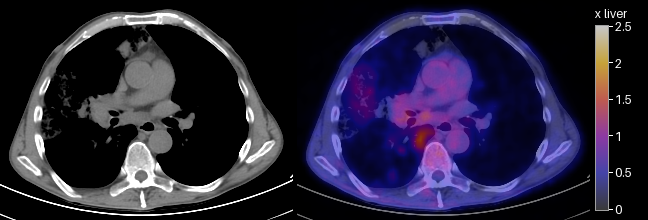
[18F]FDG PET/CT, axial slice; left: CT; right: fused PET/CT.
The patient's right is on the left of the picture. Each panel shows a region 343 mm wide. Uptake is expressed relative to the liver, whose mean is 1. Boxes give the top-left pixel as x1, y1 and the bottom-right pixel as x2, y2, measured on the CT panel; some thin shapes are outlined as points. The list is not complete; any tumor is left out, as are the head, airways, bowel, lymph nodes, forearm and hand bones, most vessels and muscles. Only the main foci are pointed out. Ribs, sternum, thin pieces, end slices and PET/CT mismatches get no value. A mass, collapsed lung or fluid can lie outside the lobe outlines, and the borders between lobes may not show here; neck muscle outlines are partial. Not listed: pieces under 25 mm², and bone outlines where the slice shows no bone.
The slice passes through the chest.
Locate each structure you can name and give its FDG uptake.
[{"structure": "left lower lobe", "location": "x1=158 y1=124 x2=244 y2=185", "uptake": "mean uptake 0.2 times the liver's"}, {"structure": "right lower lobe", "location": "x1=45 y1=116 x2=136 y2=187", "uptake": "mean uptake 0.3 times the liver's outside the focus"}, {"structure": "left upper lobe", "location": "x1=146 y1=25 x2=246 y2=141", "uptake": "mean uptake 0.2 times the liver's"}, {"structure": "aorta", "location": "x1=124 y1=61 x2=151 y2=87 and x1=149 y1=129 x2=172 y2=154", "uptake": "mean uptake 0.8 times the liver's"}, {"structure": "pulmonary artery", "location": "x1=128 y1=61 x2=174 y2=104 and x1=182 y1=118 x2=193 y2=129", "uptake": "mean uptake 0.8 times the liver's"}, {"structure": "left deep back muscles", "location": "x1=146 y1=189 x2=182 y2=206", "uptake": "mean uptake 0.5 times the liver's"}, {"structure": "right deep back muscles", "location": "x1=103 y1=190 x2=138 y2=206", "uptake": "mean uptake 0.6 times the liver's"}, {"structure": "left scapula", "location": "x1=246 y1=141 x2=273 y2=161"}, {"structure": "right scapula", "location": "x1=18 y1=156 x2=40 y2=174"}, {"structure": "sternum", "location": "x1=124 y1=13 x2=160 y2=24"}, {"structure": "vertebrae (parts of two levels)", "location": "x1=110 y1=142 x2=171 y2=195 and x1=140 y1=192 x2=145 y2=206", "uptake": "mean uptake 1.0 times the liver's"}, {"structure": "right ribs", "location": "x1=66 y1=32 x2=88 y2=51 and x1=40 y1=77 x2=49 y2=94 and x1=34 y1=107 x2=41 y2=122 and x1=35 y1=135 x2=44 y2=158 and x1=121 y1=169 x2=125 y2=176 and x1=52 y1=173 x2=80 y2=196"}, {"structure": "left ribs", "location": "x1=204 y1=35 x2=227 y2=56 and x1=238 y1=79 x2=247 y2=95 and x1=246 y1=108 x2=252 y2=122 and x1=239 y1=140 x2=249 y2=161 and x1=155 y1=163 x2=161 y2=171 and x1=170 y1=178 x2=221 y2=191"}]
There is a focus of increased uptake in the right lower lobe (peak uptake 1.7 times the liver's mean), at x1=119 y1=132 x2=128 y2=146.